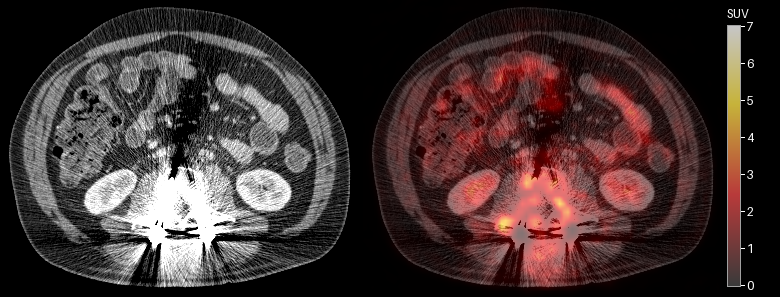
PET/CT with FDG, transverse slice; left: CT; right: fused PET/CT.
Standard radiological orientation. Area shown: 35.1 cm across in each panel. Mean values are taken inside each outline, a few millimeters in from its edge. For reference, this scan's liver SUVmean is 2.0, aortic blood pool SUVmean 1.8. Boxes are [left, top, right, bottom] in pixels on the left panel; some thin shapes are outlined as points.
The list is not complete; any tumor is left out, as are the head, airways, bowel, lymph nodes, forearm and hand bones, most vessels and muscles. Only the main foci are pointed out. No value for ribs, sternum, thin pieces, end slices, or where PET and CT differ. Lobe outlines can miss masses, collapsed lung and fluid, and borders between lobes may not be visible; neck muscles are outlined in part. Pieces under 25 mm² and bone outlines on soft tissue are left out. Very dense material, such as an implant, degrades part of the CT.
Abdominal level.
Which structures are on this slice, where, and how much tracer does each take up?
Structures:
Left kidney: [235, 169, 290, 211]; SUVmean 1.7, similar to the liver
Right kidney: [84, 169, 136, 214]; SUVmean 2.1, similar to the liver
Aorta: [174, 145, 185, 153]
Inferior vena cava: [155, 148, 168, 156]
Left deep back muscles: [198, 226, 253, 270]; SUVmean 0.8
Right deep back muscles: [111, 237, 177, 271]; SUVmean 0.9
Left psoas: [204, 166, 233, 207]; SUVmean 1.1
Right psoas: [131, 174, 153, 214]; SUVmean 1.0
Vertebrae (parts of two levels): outline 180,166 188,171 193,169 200,175 205,204 221,214 230,215 234,221 227,219 214,221 209,216 197,188 192,185 191,196 197,221 189,216 185,220 185,227 178,227 192,210 192,205 190,202 177,202 171,206 171,211 179,219 172,218 167,227 164,227 163,223 165,225 168,221 167,216 175,182 172,177 167,181 157,205 155,186 164,172 171,169 176,175 and [132, 212, 154, 227] and [168, 220, 174, 227]; SUVmean 2.3